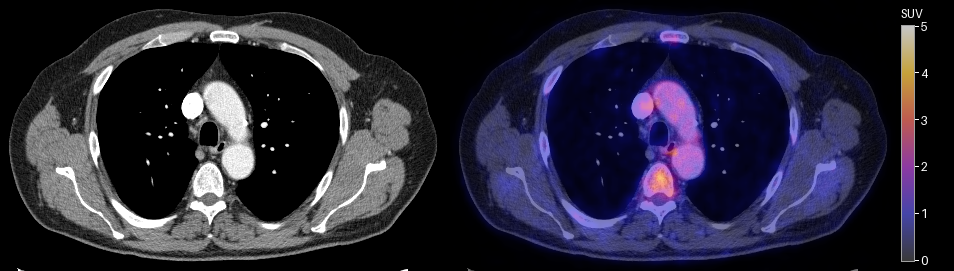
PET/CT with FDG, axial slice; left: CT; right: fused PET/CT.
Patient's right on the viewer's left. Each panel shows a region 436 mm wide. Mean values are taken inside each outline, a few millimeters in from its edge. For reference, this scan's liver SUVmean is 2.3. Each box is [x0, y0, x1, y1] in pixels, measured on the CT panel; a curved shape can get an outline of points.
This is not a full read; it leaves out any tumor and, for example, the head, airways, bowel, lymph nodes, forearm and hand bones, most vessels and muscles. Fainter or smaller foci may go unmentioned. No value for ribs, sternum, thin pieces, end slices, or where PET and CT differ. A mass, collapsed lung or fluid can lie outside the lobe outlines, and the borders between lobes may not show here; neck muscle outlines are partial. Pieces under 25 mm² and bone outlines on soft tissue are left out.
The slice passes through the chest.
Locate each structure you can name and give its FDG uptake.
[{"structure": "lower lobe of the left lung", "location": "[237, 181, 301, 219]", "uptake": "mean SUV 0.3, well below the liver"}, {"structure": "upper lobe of the left lung", "location": "[220, 43, 339, 200]", "uptake": "mean SUV 0.4, well below the liver"}, {"structure": "upper lobe of the right lung", "location": "[97, 43, 217, 217]", "uptake": "mean SUV 0.3, well below the liver"}, {"structure": "aorta", "location": "[203, 81, 245, 139] and [221, 143, 253, 179]", "uptake": "mean SUV 1.9, below the liver"}, {"structure": "left paraspinal muscles", "location": "[215, 212, 250, 240]", "uptake": "mean SUV 0.6"}, {"structure": "right paraspinal muscles", "location": "[174, 212, 205, 239]", "uptake": "mean SUV 0.7"}, {"structure": "left scapula", "location": "outline 382,161 385,162 385,166 367,175 361,191 329,216 326,229 323,231 312,229 360,189 369,163"}, {"structure": "right scapula", "location": "outline 60,167 71,168 83,201 101,213 112,228 122,235 121,237 115,237 108,223 81,202 72,180 57,172 56,169"}, {"structure": "sternum", "location": "[210, 31, 238, 42]"}, {"structure": "vertebra", "location": "[193, 164, 223, 196] and [191, 201, 225, 222]", "uptake": "mean SUV 2.6"}, {"structure": "right ribs", "location": "[145, 41, 154, 46] and [94, 66, 111, 91] and [89, 132, 97, 163] and outline 111,200 117,201 131,214 145,220 162,220 169,217 171,219 157,226 132,225 118,213"}, {"structure": "left ribs", "location": "[292, 47, 321, 68] and [340, 107, 347, 142] and [312, 170, 331, 203] and [261, 223, 282, 228]"}]